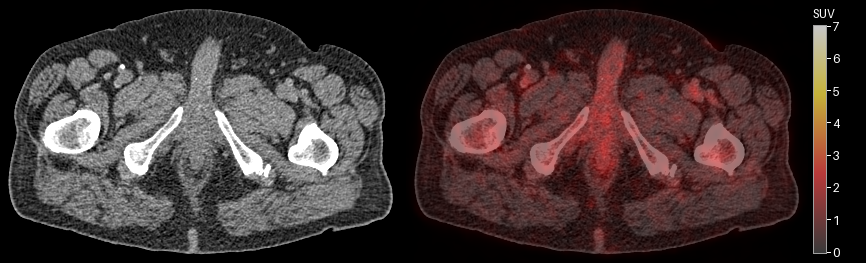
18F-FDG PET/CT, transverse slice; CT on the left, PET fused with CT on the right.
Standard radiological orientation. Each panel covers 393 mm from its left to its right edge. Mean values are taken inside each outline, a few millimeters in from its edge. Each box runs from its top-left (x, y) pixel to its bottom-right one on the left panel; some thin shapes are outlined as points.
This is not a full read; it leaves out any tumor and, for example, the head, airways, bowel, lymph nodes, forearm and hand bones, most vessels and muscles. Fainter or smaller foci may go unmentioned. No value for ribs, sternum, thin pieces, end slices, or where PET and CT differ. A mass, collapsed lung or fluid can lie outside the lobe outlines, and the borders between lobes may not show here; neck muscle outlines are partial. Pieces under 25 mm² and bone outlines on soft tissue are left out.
Pelvis.
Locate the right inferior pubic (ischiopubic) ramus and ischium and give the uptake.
Outline (180, 106) (182, 116) (179, 122) (156, 146) (145, 172) (142, 175) (132, 172) (124, 158) (126, 146) (153, 137); SUVmean about 1.3.
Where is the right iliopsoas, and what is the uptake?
At (86, 90) to (105, 110); SUVmean about 1.1.
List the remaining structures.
Right femur: (44, 109) to (100, 153); SUVmean about 1.4
Left femur: (289, 124) to (338, 174); SUVmean about 1.3
Left gluteus maximus: (221, 179) to (356, 233); SUVmean about 0.6
Left inferior pubic (ischiopubic) ramus and ischium: outline (217, 110) (237, 138) (260, 157) (264, 167) (261, 175) (243, 172) (218, 125); SUVmean about 1.2
Right gluteus maximus: (38, 167) to (169, 226); SUVmean about 0.6